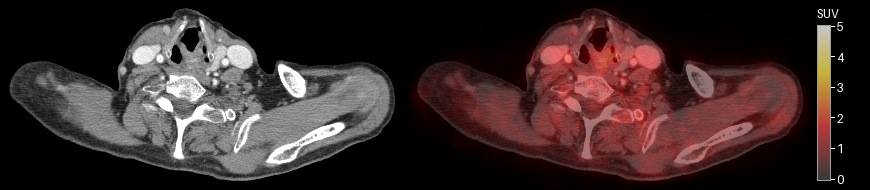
FDG PET/CT, transverse slice; CT on the left, PET fused with CT on the right.
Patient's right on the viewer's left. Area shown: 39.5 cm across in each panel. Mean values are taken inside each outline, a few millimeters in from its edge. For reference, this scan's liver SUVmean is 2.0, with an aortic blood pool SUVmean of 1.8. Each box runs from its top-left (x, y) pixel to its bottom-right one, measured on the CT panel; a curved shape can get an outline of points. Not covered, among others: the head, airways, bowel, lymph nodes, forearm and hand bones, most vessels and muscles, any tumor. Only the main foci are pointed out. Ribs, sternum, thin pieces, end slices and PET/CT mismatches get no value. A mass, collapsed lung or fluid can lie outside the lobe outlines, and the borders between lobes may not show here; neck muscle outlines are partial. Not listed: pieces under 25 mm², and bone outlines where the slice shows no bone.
Lower neck and top of the chest.
Left thyroid lobe: (212, 45) to (225, 68). Left deep back muscles, (187, 123) to (214, 149), SUVmean about 1.1. The right deep back muscles are at (147, 113) to (171, 140), SUVmean about 1.0. Left clavicle (278, 63) to (316, 96): SUVmean about 0.4. Left scapula, outline (334, 123) (343, 123) (344, 126) (334, 134) (303, 145) (290, 160) (281, 163) (265, 161) (275, 149) (318, 127) and outline (251, 114) (260, 115) (263, 119) (259, 119) (250, 125) (245, 143) (237, 147) (240, 126) (248, 121), SUVmean about 0.8. The vertebrae (parts of two levels) are at (142, 75) to (204, 100) and (158, 98) to (172, 109) and (159, 104) to (169, 109) and outline (201, 104) (223, 110) (226, 120) (216, 123) (195, 117) (185, 123) (181, 132) (181, 157) (176, 157) (178, 120) (191, 118) (196, 107), SUVmean about 1.4. The left rib is at (227, 110) to (234, 119).